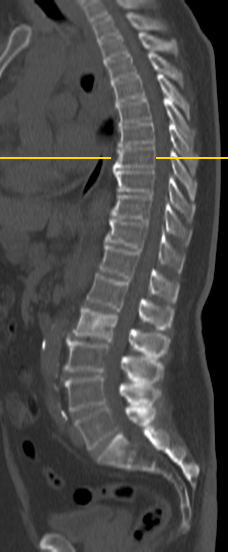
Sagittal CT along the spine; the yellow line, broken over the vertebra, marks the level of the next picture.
The slice is at T8.
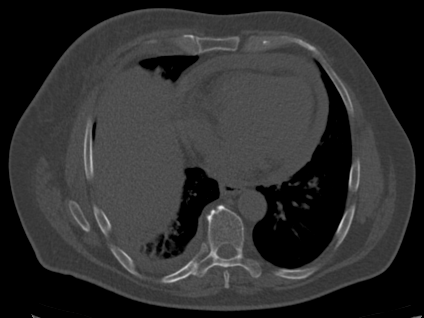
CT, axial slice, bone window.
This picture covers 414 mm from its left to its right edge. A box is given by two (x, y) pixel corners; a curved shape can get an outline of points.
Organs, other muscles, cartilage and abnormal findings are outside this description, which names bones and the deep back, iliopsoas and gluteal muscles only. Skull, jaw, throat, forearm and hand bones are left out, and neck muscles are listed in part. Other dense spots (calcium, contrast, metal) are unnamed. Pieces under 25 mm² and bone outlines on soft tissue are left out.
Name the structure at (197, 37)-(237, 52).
Sternum.
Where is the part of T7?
At (223, 271)-(229, 286).
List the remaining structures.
Left 5th rib: outline (323, 59) (347, 92) (353, 115) (349, 114) (336, 84) (332, 82) (331, 76) (322, 65)
Right 5th rib: (85, 119)-(93, 180)
Right 8th rib: outline (203, 244) (207, 251) (199, 257) (200, 259) (190, 274) (173, 282) (160, 281) (196, 257)
Right deep back muscles: (183, 269)-(221, 289)
Left 8th rib: (274, 269)-(315, 279)
Left 6th rib: (349, 159)-(359, 191)
Right 6th rib: (94, 207)-(110, 235)
Left 7th rib: (336, 206)-(353, 248)
Right scapula: (69, 201)-(89, 231)
Left deep back muscles: (232, 269)-(271, 288)
Right 7th rib: (111, 247)-(141, 277)
T8 vertebra: (193, 206)-(260, 277)